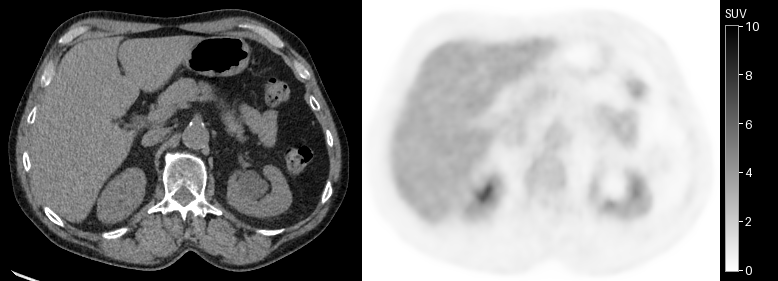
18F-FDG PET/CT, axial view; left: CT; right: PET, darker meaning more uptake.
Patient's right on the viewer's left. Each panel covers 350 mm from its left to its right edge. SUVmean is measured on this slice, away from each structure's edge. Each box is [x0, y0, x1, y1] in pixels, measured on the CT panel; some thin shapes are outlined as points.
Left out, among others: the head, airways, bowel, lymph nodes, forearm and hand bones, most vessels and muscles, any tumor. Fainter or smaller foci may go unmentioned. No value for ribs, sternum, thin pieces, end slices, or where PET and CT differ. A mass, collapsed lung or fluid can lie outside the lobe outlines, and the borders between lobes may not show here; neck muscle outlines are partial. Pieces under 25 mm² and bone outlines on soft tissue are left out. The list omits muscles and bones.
Abdomen.
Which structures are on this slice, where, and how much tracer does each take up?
The left kidney is at [226, 164, 291, 216], SUVmean 2.3, below the liver. Right kidney [98, 167, 145, 223]: SUVmean 3.6, above the liver. The liver is at [30, 35, 202, 222], SUVmean 2.9. Pancreas outline 181,78 191,78 197,83 205,81 216,87 217,96 223,98 242,121 246,139 240,142 224,130 220,109 214,102 192,99 175,105 171,113 160,110 160,95: SUVmean 1.8, below the liver. Stomach, [186, 35, 249, 76], SUVmean 0.7, well below the liver. The aorta is at [183, 124, 208, 148], SUVmean 2.0, below the liver. Inferior vena cava, [141, 127, 165, 145], SUVmean 1.9, below the liver. Portal and splenic vein: [146, 109, 171, 122] and [180, 103, 188, 106].
Increased uptake in or close to the left kidney lies at [272, 188, 276, 196]; peak SUV 4.6 in this picture. On PET there is increased uptake at [114, 182, 132, 204], in or next to the right kidney (peak SUV 6.9 in this picture).